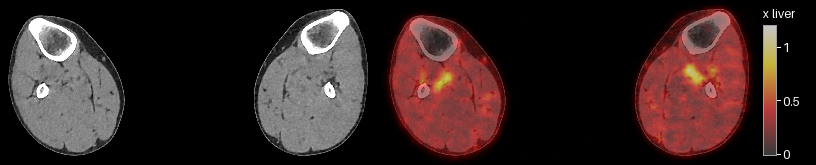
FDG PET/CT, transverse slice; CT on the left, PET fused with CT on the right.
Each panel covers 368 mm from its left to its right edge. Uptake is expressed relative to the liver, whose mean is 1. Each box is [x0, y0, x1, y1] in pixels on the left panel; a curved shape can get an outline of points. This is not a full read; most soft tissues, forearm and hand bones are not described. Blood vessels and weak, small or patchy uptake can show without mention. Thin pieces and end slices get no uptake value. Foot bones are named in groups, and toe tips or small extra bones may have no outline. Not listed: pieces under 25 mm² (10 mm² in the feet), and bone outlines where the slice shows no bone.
Lower legs.
Left fibula at [325, 82, 335, 97]. The right fibula is at [36, 82, 47, 97]. Left tibia, [300, 10, 348, 54], about 0.1 x liver. The right tibia is at [28, 16, 77, 61], about 0.1 x liver.